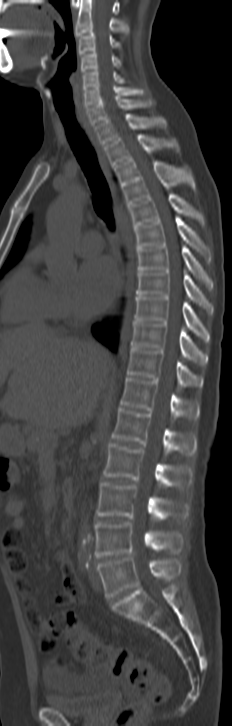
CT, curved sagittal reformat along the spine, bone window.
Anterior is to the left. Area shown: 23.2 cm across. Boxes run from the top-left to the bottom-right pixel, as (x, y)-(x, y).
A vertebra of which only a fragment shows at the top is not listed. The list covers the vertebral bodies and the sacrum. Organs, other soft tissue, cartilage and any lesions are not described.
The C2 vertebra is at (75, 0)-(93, 35) (only partly shown). The C3 vertebra is at (78, 36)-(96, 52). The C4 vertebra is at (81, 54)-(96, 68). C5: (83, 72)-(96, 86). C6 at (84, 90)-(99, 104). The C7 vertebra is at (89, 106)-(104, 121). The T1 vertebra is at (97, 122)-(115, 142). T2 at (106, 141)-(127, 162). T3 at (115, 162)-(138, 184). T4 at (123, 180)-(148, 200). T5: (130, 201)-(157, 224). T6 at (135, 223)-(165, 245). The T7 vertebra is at (138, 246)-(168, 269). T8 at (138, 273)-(169, 294). T9 at (135, 297)-(168, 320). T10 at (133, 324)-(166, 347). T11 at (128, 350)-(163, 377). T12 at (122, 378)-(157, 407). L1 at (114, 410)-(149, 442). L2 at (104, 444)-(141, 476). L3 at (97, 483)-(135, 515). The L4 vertebra is at (97, 522)-(132, 554). L5 at (97, 558)-(137, 595). Sacrum and coccyx: (111, 585)-(207, 713).